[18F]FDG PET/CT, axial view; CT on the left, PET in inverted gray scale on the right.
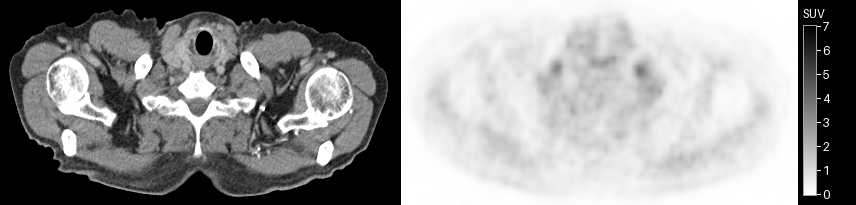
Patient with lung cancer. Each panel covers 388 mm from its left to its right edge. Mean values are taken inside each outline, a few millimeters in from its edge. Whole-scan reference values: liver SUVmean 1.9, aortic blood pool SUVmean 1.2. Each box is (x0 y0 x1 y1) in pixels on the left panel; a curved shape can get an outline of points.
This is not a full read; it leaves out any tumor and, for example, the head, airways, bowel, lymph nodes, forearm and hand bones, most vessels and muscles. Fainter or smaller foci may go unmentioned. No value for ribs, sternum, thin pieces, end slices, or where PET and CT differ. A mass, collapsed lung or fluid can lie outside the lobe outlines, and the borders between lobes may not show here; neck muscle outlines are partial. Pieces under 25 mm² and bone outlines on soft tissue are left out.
Lower neck and top of the chest.
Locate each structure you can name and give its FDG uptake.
| Structure | Location | Uptake |
|---|---|---|
| left lobe of the thyroid | (215 43 225 64) | - |
| right lobe of the thyroid | (175 39 189 63) | - |
| left paraspinal muscles | (204 117 232 148) | mean SUV 1.3 |
| right paraspinal muscles | (161 117 190 147) | mean SUV 1.2 |
| left clavicle | (241 52 259 78) | - |
| right clavicle | (135 54 151 79) | - |
| left humerus | (305 67 352 121) | mean SUV 0.3 |
| right humerus | (46 57 88 106) | mean SUV 0.5 |
| left scapula | (278 108 329 131) and (317 142 333 164) | mean SUV 0.7 |
| right scapula | (58 94 114 124) and (61 130 76 155) | mean SUV 0.7 |
| vertebrae (parts of two levels) | (179 73 215 96) and outline 177,100 181,100 194,117 203,116 211,102 235,106 238,112 233,116 208,116 198,129 200,152 196,153 197,134 193,122 184,113 162,115 157,112 162,103 | mean SUV 1.5 |
| right rib | (142 95 163 108) | - |
| left rib | (231 98 255 112) | - |
A focus of increased uptake lies in the lower neck, left of the midline, next to the left clavicle, at (234 64 246 78); SUV up to 3.8 here. There is a focus of increased uptake in the lower neck, right of the midline, next to the right clavicle (SUV up to 3.2 here), at (151 63 160 74). There is a focus of increased uptake in the lower neck, near the midline (SUV up to 3.0 here), at (191 57 213 66).